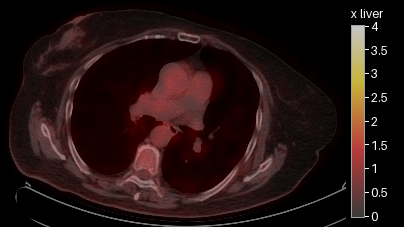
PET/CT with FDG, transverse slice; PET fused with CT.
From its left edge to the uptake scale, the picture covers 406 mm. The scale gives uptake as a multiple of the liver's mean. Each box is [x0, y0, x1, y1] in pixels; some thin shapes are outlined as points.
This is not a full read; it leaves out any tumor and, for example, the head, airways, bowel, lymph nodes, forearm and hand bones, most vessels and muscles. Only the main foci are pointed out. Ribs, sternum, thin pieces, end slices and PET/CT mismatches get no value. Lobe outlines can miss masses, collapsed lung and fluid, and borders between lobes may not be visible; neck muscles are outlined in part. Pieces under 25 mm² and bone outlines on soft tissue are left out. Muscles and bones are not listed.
Thoracic level.
The lower lobe of the left lung is at [163, 134, 229, 192], about 0.3 x liver. Lower lobe of the right lung [72, 107, 151, 174]: about 0.3 x liver. Middle lobe of the right lung, [73, 63, 146, 114], about 0.2 x liver. Upper lobe of the left lung, [200, 48, 258, 170], about 0.2 x liver. The upper lobe of the right lung is at [96, 39, 199, 89], about 0.2 x liver. Aorta, [160, 63, 187, 92] and [150, 125, 172, 146], about 0.8 x liver. Pulmonary artery, [142, 72, 211, 118] and [194, 142, 202, 152], about 0.7 x liver.